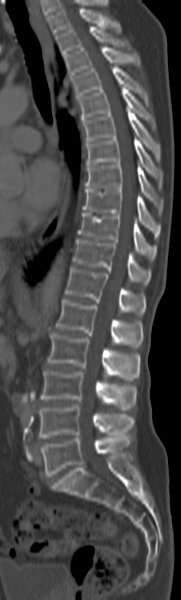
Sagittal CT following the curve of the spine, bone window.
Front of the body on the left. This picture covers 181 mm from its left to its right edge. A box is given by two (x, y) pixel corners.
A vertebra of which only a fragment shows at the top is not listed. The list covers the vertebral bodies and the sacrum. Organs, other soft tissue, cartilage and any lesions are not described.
Vertebral levels from the top down:
C7: (42, 0)-(60, 12) (cut by the top edge)
T1: (50, 13)-(68, 30)
T2: (58, 32)-(79, 51)
T3: (65, 51)-(90, 72)
T4: (72, 72)-(100, 94)
T5: (80, 93)-(110, 116)
T6: (84, 117)-(115, 140)
T7: (88, 141)-(118, 164)
T8: (88, 165)-(121, 188)
T9: (86, 190)-(121, 212)
T10: (81, 214)-(118, 239)
T11: (74, 240)-(113, 266)
T12: (67, 270)-(107, 298)
L1: (59, 300)-(96, 331)
L2: (50, 335)-(87, 365)
L3: (44, 372)-(82, 398)
L4: (39, 406)-(78, 437)
L5: (42, 440)-(81, 474)
Sacrum and coccyx: (52, 459)-(160, 587)